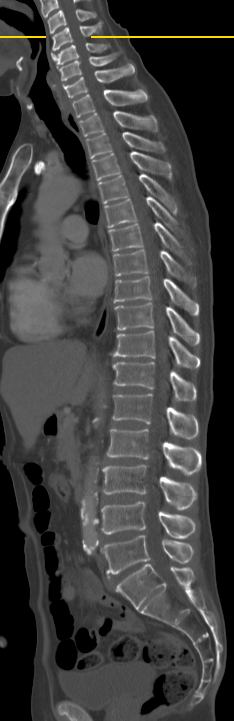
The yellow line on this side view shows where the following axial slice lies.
Level: C4.
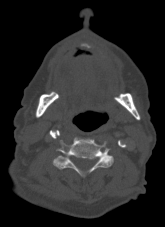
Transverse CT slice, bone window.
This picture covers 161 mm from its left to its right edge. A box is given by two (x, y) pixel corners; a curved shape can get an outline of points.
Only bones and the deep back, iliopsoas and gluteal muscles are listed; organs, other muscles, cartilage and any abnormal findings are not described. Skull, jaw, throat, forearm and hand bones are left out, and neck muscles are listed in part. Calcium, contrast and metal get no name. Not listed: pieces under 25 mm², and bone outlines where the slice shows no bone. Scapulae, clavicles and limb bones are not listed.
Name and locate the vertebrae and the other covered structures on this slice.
C4 vertebra: (53, 138)-(113, 177).